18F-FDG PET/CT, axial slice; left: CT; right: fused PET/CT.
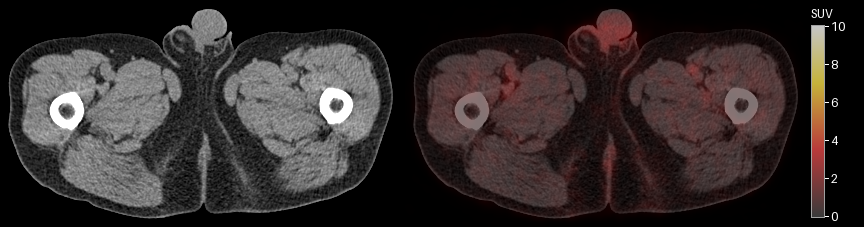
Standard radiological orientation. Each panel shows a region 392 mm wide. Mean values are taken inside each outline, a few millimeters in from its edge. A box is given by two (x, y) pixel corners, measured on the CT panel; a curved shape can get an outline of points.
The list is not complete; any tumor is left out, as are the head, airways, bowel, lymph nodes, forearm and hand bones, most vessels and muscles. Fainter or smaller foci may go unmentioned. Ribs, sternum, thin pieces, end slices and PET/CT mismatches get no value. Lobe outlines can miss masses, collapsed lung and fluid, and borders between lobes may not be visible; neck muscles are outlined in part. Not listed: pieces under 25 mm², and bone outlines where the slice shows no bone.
Level of the upper thighs, below the pelvic bones.
Left gluteus maximus (285, 138)-(341, 184): SUVmean 0.5. Right gluteus maximus, (64, 138)-(155, 202), SUVmean 0.5. Left femur, (320, 88)-(352, 123), SUVmean 0.4. Right femur (50, 92)-(83, 129): SUVmean 0.6.